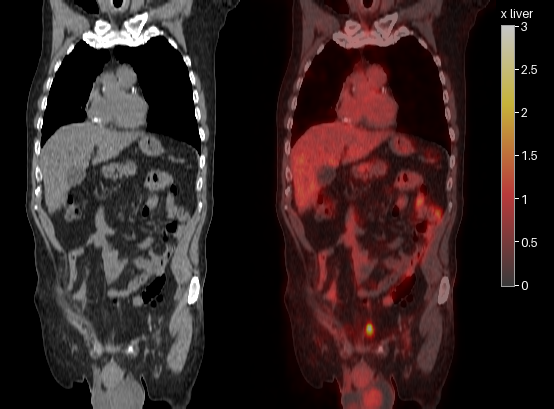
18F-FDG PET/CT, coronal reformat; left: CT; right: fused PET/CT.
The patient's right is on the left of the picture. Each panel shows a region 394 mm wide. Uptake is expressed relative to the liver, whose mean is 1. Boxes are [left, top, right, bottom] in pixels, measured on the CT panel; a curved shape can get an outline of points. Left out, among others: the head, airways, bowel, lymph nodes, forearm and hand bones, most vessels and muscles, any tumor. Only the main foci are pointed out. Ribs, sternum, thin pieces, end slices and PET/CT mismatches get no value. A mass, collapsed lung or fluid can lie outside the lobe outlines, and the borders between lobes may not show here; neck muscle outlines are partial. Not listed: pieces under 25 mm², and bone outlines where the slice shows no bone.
The plane lies in the front part of the trunk.
Gallbladder [67, 169, 85, 186]: mean uptake 0.3 times the liver's. Liver, [40, 122, 141, 214], mean uptake on this slice 0.9 times the whole liver's mean. The left lower lobe is at [147, 106, 200, 152], mean uptake 0.1 times the liver's. The right lower lobe is at outline 78,116 84,116 82,121 72,121 71,124 59,124 46,137 44,143 42,143 42,128 48,128 49,125 54,125 55,122 62,122 63,119 77,119. The right middle lobe is at [42, 81, 91, 127], mean uptake 0.2 times the liver's. Left upper lobe [115, 37, 192, 124]: mean uptake 0.1 times the liver's. Right upper lobe [53, 41, 108, 83]: mean uptake 0.2 times the liver's. Pancreas: [105, 162, 136, 180]. Stomach, [139, 134, 162, 155] and [105, 162, 121, 174], mean uptake 0.6 times the liver's. Myocardium: outline 124,91 138,94 148,103 148,115 145,124 142,124 141,127 119,127 114,121 112,103 115,103 119,118 125,125 137,125 141,121 143,115 142,103 138,102 137,99 132,99 131,96 122,96. Right atrium, [85, 81, 104, 124], mean uptake 0.7 times the liver's. Left ventricle [113, 94, 142, 124]: mean uptake 0.8 times the liver's. Right ventricle at [102, 97, 112, 124]. Aorta: [102, 75, 116, 96]. The main pulmonary artery is at [116, 69, 135, 86], mean uptake 0.8 times the liver's. Left iliopsoas [171, 297, 186, 333]: mean uptake 0.3 times the liver's. Left ilium: [188, 278, 198, 302]. Left clavicle [125, 16, 146, 36]: mean uptake 0.4 times the liver's. The right clavicle is at [95, 22, 109, 36], mean uptake 0.5 times the liver's. Sternum at [100, 31, 134, 46]. The right ribs are at [67, 44, 73, 52] and [55, 62, 60, 71] and [47, 78, 52, 90] and [42, 97, 46, 108] and [37, 119, 41, 127] and [35, 140, 39, 155] and [36, 165, 41, 180]. Left ribs: [157, 28, 162, 33] and [169, 41, 175, 49] and [184, 56, 189, 65] and [190, 72, 194, 83] and [193, 91, 197, 102] and [195, 109, 200, 121] and [199, 128, 203, 139] and [200, 156, 204, 168] and [197, 178, 201, 189].
There is increased uptake at [117, 325, 121, 333] (peak over 3 x liver, where the scale ends).